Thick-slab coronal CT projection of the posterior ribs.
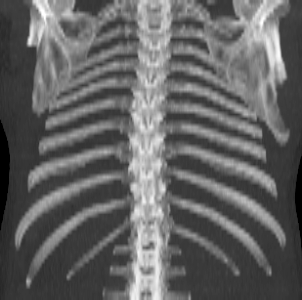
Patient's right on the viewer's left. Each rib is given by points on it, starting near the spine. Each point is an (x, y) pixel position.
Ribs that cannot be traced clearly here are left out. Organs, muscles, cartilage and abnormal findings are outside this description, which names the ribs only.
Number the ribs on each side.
Right 1st rib: (123, 5) (103, 12)
Right 2nd rib: (124, 16) (105, 22)
Right 3rd rib: (125, 32) (104, 37)
Right 4th rib: (125, 47) (103, 55)
Right 5th rib: (124, 65) (102, 70) (79, 79)
Right 6th rib: (121, 80) (100, 86) (79, 94)
Right 7th rib: (119, 101) (98, 105) (76, 114)
Right 8th rib: (117, 122) (96, 128) (75, 135)
Right 9th rib: (117, 149) (96, 153) (75, 161)
Right 10th rib: (118, 174) (97, 180) (77, 188)
Right 11th rib: (120, 203) (98, 208) (78, 218)
Right 12th rib: (120, 228) (99, 247) (78, 264)
Left 1st rib: (181, 4) (202, 9)
Left 2nd rib: (183, 16) (204, 20)
Left 3rd rib: (183, 32) (203, 37)
Left 4th rib: (183, 47) (204, 55)
Left 5th rib: (182, 66) (201, 74) (221, 82)
Left 6th rib: (179, 85) (199, 90) (219, 99)
Left 7th rib: (177, 105) (197, 110) (218, 117)
Left 8th rib: (175, 126) (196, 130) (217, 138)
Left 9th rib: (175, 149) (196, 151) (217, 162)
Left 10th rib: (176, 172) (197, 180) (219, 191)
Left 11th rib: (178, 201) (199, 209) (220, 219)
Left 12th rib: (179, 228) (199, 239) (220, 253)